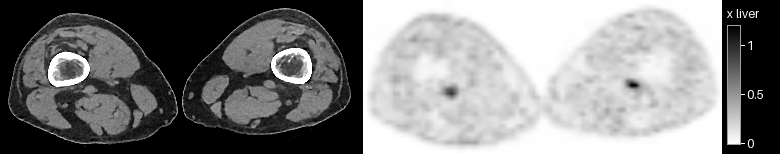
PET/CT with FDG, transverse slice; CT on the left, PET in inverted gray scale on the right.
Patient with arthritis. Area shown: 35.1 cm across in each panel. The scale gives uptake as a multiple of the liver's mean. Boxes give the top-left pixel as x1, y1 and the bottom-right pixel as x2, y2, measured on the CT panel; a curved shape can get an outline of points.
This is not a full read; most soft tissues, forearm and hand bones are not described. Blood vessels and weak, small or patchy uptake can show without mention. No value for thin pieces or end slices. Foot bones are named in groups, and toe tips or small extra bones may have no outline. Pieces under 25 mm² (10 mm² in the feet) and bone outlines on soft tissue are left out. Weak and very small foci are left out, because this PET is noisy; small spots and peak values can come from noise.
Thigh level.
| Structure | Location | Uptake |
|---|---|---|
| left femur | x1=270 y1=46 x2=312 y2=84 | mean uptake 0.1 times the liver's |
| right femur | x1=48 y1=51 x2=90 y2=85 | mean uptake 0.1 times the liver's |